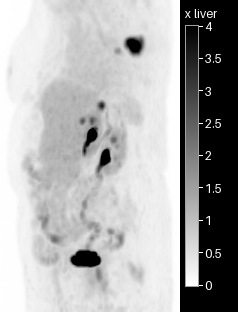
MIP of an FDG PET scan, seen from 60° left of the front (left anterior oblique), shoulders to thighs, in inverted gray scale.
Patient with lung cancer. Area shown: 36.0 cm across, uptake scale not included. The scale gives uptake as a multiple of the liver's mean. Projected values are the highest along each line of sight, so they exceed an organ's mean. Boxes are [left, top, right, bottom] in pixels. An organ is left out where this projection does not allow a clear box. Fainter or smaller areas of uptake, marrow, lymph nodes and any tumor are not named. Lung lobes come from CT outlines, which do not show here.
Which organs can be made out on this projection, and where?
[{"structure": "liver", "location": "[34, 80, 101, 192]", "uptake": "projected value about 1.1 x the liver's mean"}, {"structure": "spleen", "location": "[105, 91, 143, 130]", "uptake": "projected value about 0.8 x the liver's mean"}, {"structure": "right kidney", "location": "[80, 109, 105, 162]", "uptake": "peak above 4 times the liver's mean, the top of the scale"}, {"structure": "left kidney", "location": "[94, 126, 129, 180]", "uptake": "peak above 4 times the liver's mean, the top of the scale"}, {"structure": "urinary bladder", "location": "[68, 249, 103, 270]", "uptake": "peak above 4 times the liver's mean, the top of the scale"}]
Focal uptake in the left lung field, in or next to the left lower lobe, at [123, 34, 145, 56]: peak above 4 times the liver's mean, the top of the scale. Focal uptake in the chest, right of the midline, at [97, 101, 105, 110]: peak uptake 3.5 times the liver's mean. There is a focus of increased uptake over the left adrenal gland (peak uptake 3.3 times the liver's mean), at [93, 126, 97, 131].
Further increased uptake at [51, 236, 59, 242] (peak uptake 2.4 times the liver's mean) lies outside the named organs, though on this projection it may overlap them.